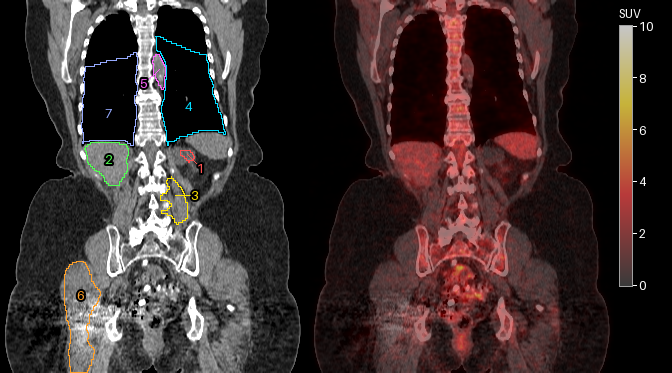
PET/CT with FDG, coronal slice; CT on the left, PET fused with CT on the right.
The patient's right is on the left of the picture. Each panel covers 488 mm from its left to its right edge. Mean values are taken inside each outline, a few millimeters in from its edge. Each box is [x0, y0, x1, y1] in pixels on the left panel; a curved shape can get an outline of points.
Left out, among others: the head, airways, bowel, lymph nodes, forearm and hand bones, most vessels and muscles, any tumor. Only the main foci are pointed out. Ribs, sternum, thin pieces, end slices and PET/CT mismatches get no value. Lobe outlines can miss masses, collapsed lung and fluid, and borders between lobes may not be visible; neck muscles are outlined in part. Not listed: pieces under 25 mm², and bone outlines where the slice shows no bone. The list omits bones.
The plane lies in the back part of the trunk.
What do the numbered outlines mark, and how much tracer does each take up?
1: left kidney
2: liver, SUVmean 2.5
3: left deep back muscles, SUVmean 1.0
4: left lower lobe, SUVmean 0.6, well below the liver
5: aorta
6: right gluteus maximus, SUVmean 0.7
7: right lower lobe, SUVmean 0.6, well below the liver
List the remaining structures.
Left upper lobe: [155, 6, 206, 53]; SUVmean 0.6, well below the liver
Right upper lobe: [85, 11, 136, 65]; SUVmean 0.6, well below the liver
Spleen: [185, 133, 227, 158]; SUVmean 3.0, above the liver
Right deep back muscles: [114, 178, 145, 230]; SUVmean 1.2
Left gluteus maximus: [210, 261, 246, 305] and [214, 322, 244, 370]; SUVmean 0.7
Left gluteus medius: [198, 227, 221, 282]; SUVmean 0.8
Right gluteus medius: [85, 229, 107, 286]; SUVmean 0.8
There is also increased uptake at [144, 264, 154, 275] and [156, 292, 171, 297] (brightest of these: peak SUV 6.6 in this picture), outside the named organs.